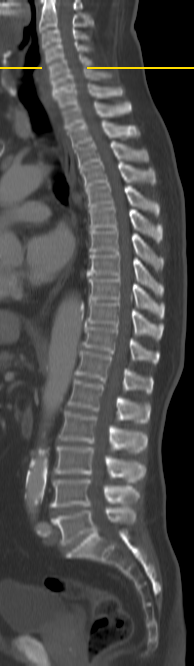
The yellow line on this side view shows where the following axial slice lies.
The line crosses the C5 vertebral body.
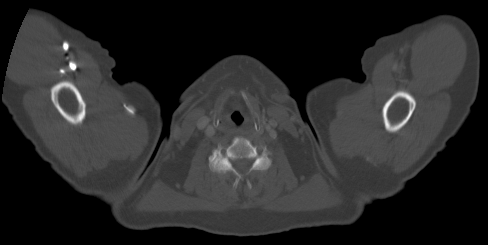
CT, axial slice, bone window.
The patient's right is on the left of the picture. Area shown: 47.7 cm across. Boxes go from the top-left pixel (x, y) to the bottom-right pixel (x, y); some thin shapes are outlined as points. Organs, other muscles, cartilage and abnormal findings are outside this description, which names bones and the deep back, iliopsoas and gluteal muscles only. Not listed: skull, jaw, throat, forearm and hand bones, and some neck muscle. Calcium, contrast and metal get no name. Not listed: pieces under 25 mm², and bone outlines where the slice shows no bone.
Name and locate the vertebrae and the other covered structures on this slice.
Labeled structures:
- C5 vertebra: (226, 138) to (256, 158) and (209, 144) to (233, 172) and (251, 147) to (271, 169) and (234, 178) to (239, 187)
- Part of C6: (215, 153) to (231, 167) and (257, 156) to (265, 161)
- Left humerus: (381, 89) to (415, 133)
- Right humerus: (50, 75) to (86, 126)
- Left deep back muscles (part): (254, 176) to (273, 195)